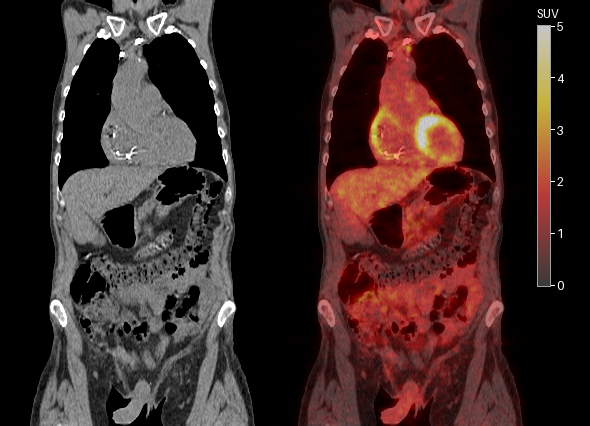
18F-FDG PET/CT, coronal view; left: CT; right: fused PET/CT.
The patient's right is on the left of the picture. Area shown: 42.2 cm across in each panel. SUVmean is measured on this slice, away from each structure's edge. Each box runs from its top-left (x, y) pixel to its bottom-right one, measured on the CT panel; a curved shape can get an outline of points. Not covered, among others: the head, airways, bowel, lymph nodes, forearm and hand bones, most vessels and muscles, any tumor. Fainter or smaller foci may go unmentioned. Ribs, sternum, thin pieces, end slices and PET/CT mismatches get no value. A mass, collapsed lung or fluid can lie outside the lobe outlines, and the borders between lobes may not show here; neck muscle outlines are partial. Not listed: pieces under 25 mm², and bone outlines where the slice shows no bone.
The plane lies in the front part of the trunk.
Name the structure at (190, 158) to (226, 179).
Left lower lobe.
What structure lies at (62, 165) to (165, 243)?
Liver, SUVmean about 2.1.
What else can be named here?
Left upper lobe: (144, 34) to (221, 160); SUVmean about 0.3
Right upper lobe: (65, 39) to (118, 113); SUVmean about 0.3
Pulmonary artery: (140, 84) to (160, 113); SUVmean about 1.8
Pancreas: (138, 199) to (165, 219)
Right clavicle: (107, 17) to (123, 35); SUVmean about 1.3
Myocardium: outline (160, 114) (175, 114) (188, 124) (197, 141) (197, 149) (193, 159) (184, 160) (183, 162) (166, 162) (158, 159) (152, 153) (147, 144) (145, 129) (152, 118); SUVmean about 4.3
Stomach: (156, 165) to (204, 207) and (109, 231) to (134, 247); SUVmean about 0.6
Left ventricle: (157, 120) to (191, 157); SUVmean about 2.2
Portal and splenic vein: (105, 190) to (109, 192)
Right ribs: (97, 30) to (108, 38) and (83, 45) to (89, 53) and (72, 66) to (78, 74) and (63, 86) to (68, 97) and (60, 111) to (63, 121) and (57, 133) to (61, 140) and (55, 152) to (59, 164) and (57, 188) to (62, 202)
Left ilium: (217, 300) to (234, 326); SUVmean about 1.1
Right iliopsoas: (67, 323) to (81, 357)
Right femur: (57, 424) to (61, 425)
Gallbladder: (93, 235) to (104, 245); SUVmean about 0.7
Right middle lobe: (59, 111) to (108, 172); SUVmean about 0.3
Right atrium: (103, 111) to (133, 157); SUVmean about 2.3
Left ribs: (165, 26) to (179, 33) and (188, 39) to (193, 46) and (201, 60) to (206, 68) and (209, 81) to (214, 89) and (213, 103) to (218, 115) and (217, 128) to (223, 138) and (222, 148) to (226, 162) and (226, 188) to (230, 194)
Right lower lobe: (59, 173) to (69, 187)
Right ilium: (50, 298) to (66, 326); SUVmean about 1.1
Left clavicle: (147, 13) to (165, 35); SUVmean about 1.3
Aorta: (111, 58) to (147, 128); SUVmean about 1.7
Right ventricle: (126, 129) to (159, 162); SUVmean about 1.8
Left iliopsoas: (206, 317) to (215, 352)